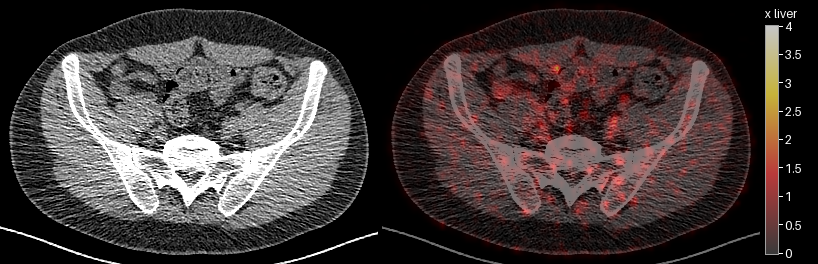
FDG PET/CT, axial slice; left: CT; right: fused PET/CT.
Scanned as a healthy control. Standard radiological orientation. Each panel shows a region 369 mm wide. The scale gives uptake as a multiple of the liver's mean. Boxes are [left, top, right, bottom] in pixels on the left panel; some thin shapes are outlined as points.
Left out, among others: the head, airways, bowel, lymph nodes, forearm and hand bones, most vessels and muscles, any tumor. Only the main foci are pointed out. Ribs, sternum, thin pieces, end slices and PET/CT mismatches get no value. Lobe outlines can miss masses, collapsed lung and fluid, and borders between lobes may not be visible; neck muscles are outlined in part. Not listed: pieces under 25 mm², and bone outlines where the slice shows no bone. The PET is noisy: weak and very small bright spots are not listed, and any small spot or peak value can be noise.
Pelvis.
Left iliac artery at [236, 104, 242, 109]. Left iliac vein: [225, 116, 239, 137]. The right iliac vein is at [156, 110, 161, 120]. The left paraspinal muscles are at [193, 195, 218, 223], about 0.3 x liver. Right paraspinal muscles, [159, 190, 181, 220], about 0.3 x liver. Left gluteus maximus, outline 327,172 330,173 329,185 309,202 255,225 237,225 237,216 260,199 301,186, about 0.1 x liver. Right gluteus maximus, outline 56,164 75,170 97,189 118,196 132,212 127,217 120,217 89,202 57,177, about 0.3 x liver. Left gluteus medius outline 334,92 341,93 349,107 346,140 341,152 327,165 305,172 272,191 262,191 263,181 280,161 317,131 327,115 328,102: about 0.3 x liver. Right gluteus medius outline 42,98 53,99 72,128 115,169 119,176 116,188 99,185 49,146 40,120: about 0.3 x liver. The left gluteus minimus is at outline 325,90 327,90 326,115 316,131 307,140 296,145 313,128. The right gluteus minimus is at outline 57,76 61,78 68,108 85,134 69,123 60,108 56,91. The left iliopsoas muscle is at [237, 73, 308, 145], about 0.3 x liver. Right iliopsoas muscle, [82, 78, 158, 141], about 0.2 x liver. Left iliac bone, outline 313,61 322,62 327,72 309,129 279,155 253,194 233,214 223,214 217,205 220,196 231,179 248,168 251,153 272,146 296,125 310,89, about 0.5 x liver. The right iliac bone is at outline 68,55 78,58 79,86 88,114 103,133 132,149 133,165 150,179 158,205 149,214 133,202 102,144 80,125 71,111 62,71 62,61, about 0.4 x liver. The sacrum is at [133, 138, 250, 206], about 0.4 x liver.